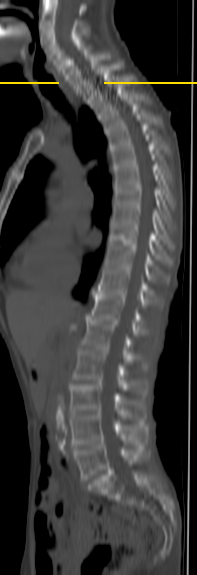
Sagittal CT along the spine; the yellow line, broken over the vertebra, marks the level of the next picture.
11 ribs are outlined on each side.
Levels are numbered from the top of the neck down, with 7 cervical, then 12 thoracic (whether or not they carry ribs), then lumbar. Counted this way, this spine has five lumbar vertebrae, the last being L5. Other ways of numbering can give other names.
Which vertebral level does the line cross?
The line crosses the C7 vertebral body.
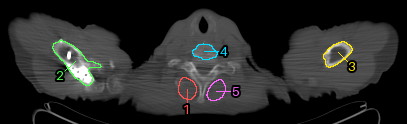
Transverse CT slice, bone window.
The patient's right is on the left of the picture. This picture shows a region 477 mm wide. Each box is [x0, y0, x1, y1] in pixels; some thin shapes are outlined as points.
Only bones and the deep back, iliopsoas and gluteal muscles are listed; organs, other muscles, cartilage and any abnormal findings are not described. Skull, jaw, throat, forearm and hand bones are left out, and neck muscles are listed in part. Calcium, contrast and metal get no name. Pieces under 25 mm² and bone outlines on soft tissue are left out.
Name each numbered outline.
1: right deep back muscles
2: right humerus
3: left humerus
4: C7 vertebra
5: left deep back muscles
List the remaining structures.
Part of T1: outline 184,62 192,62 201,76 205,76 217,64 229,66 233,72 217,74 205,87 203,101 199,102 199,85 184,69 176,67 177,63
Part of T2: [175, 78, 181, 84]
Left 1st rib: [228, 62, 238, 68]
Right 1st rib: [168, 59, 179, 65]